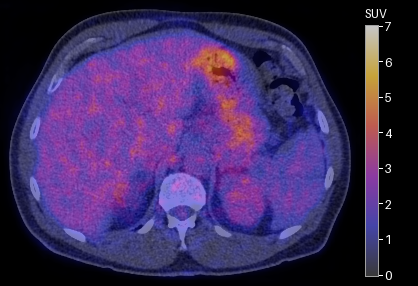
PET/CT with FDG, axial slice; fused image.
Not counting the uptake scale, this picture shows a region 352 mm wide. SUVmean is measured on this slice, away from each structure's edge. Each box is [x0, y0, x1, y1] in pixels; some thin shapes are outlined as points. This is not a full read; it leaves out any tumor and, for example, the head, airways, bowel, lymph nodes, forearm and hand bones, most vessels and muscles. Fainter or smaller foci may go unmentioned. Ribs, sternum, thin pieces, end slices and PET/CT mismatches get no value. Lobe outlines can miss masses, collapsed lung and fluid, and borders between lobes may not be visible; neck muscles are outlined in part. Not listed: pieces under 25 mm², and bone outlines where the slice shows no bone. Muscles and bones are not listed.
Abdomen.
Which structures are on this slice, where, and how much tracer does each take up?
| Structure | Location | Uptake |
|---|---|---|
| right adrenal | [140, 156, 157, 181] | - |
| left kidney | [220, 176, 264, 224] | mean SUV 2.6, similar to the liver |
| right kidney | [120, 184, 137, 204] | - |
| liver | [35, 28, 221, 232] | mean SUV 2.5 |
| spleen | [245, 127, 324, 229] | mean SUV 1.8, below the liver |
| stomach with its contents | [197, 50, 268, 164] | mean SUV 3.0; in or next to it: SUV up to 5.3 here |
| aorta | [183, 147, 211, 173] | mean SUV 2.1, below the liver |
| IVC | [151, 140, 170, 156] | - |